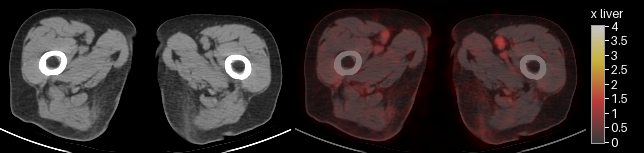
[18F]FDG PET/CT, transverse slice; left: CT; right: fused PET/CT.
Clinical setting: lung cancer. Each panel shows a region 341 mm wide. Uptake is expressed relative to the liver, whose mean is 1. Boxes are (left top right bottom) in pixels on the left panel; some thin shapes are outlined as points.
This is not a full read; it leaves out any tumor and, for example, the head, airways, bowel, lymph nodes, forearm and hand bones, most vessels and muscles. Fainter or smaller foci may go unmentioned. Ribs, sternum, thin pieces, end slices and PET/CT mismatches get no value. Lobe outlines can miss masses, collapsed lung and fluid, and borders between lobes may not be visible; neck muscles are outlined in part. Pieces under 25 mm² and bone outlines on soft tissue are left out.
Upper thighs.
| Structure | Location | Uptake |
|---|---|---|
| left gluteus maximus | (199 91 243 127) | mean uptake 0.2 times the liver's |
| right gluteus maximus | (40 90 89 126) | mean uptake 0.3 times the liver's |
| left femur | (225 54 250 79) | mean uptake 0.2 times the liver's |
| right femur | (39 50 66 75) | mean uptake 0.2 times the liver's |